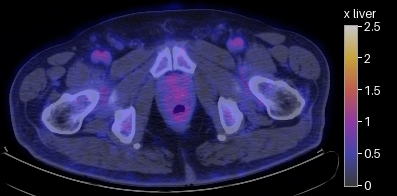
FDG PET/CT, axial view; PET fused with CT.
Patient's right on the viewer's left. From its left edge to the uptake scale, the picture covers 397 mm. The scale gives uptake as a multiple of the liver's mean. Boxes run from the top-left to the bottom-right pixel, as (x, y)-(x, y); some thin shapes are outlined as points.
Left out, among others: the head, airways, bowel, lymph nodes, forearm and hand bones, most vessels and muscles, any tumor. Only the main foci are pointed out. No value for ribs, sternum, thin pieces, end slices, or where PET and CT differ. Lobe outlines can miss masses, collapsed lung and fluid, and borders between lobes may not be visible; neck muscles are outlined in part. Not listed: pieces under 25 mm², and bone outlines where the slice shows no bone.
Pelvis.
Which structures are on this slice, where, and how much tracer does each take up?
| Structure | Location | Uptake |
|---|---|---|
| left femoral artery | (235, 38)-(243, 47) | - |
| right femoral artery | (91, 51)-(100, 60) | - |
| left femoral vein | (227, 40)-(235, 49) | - |
| right femoral vein | (101, 52)-(110, 61) | - |
| left gluteus maximus | (200, 121)-(308, 165) | mean uptake 0.2 times the liver's |
| right gluteus maximus | (46, 137)-(167, 172) | mean uptake 0.2 times the liver's |
| left iliopsoas | (246, 44)-(275, 74) | mean uptake 0.2 times the liver's |
| right iliopsoas | (67, 62)-(92, 86) | mean uptake 0.3 times the liver's |
| left ischium | (218, 97)-(242, 140) | mean uptake 0.5 times the liver's |
| left hip bone | (173, 46)-(195, 73) | mean uptake 0.6 times the liver's |
| right ischium | (112, 107)-(134, 143) | mean uptake 0.6 times the liver's |
| right hip bone | (150, 47)-(170, 77) | mean uptake 0.6 times the liver's |
| left femur | (248, 74)-(304, 119) | mean uptake 0.3 times the liver's |
| right femur | (42, 87)-(100, 133) | mean uptake 0.4 times the liver's |